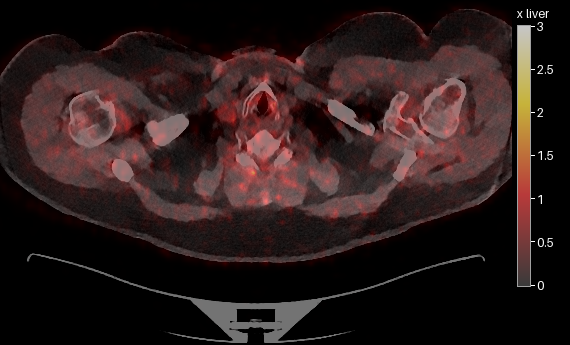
[18F]FDG PET/CT, axial view; PET fused with CT.
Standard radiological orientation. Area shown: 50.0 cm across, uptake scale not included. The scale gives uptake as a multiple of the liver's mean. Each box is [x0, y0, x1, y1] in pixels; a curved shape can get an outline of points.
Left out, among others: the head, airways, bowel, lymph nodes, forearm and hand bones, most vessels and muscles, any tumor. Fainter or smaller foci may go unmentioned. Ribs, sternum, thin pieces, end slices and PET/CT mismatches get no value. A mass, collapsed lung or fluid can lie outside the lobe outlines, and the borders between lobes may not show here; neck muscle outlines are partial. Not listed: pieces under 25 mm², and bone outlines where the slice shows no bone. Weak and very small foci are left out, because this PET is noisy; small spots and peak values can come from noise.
Lower neck.
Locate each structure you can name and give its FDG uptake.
Structures:
- Left lobe of the thyroid: [282, 104, 289, 115]
- Left paraspinal muscles (part): [274, 165, 305, 200]; about 0.5 x liver
- Right paraspinal muscles (part): [226, 167, 259, 200]; about 0.5 x liver
- Left clavicle: outline 327,98 346,106 359,123 374,126 374,132 367,134 357,126 336,117 325,105; about 0.1 x liver
- Right clavicle: [147, 112, 189, 145]; about 0.2 x liver
- Left humerus: [419, 76, 466, 137]; about 0.4 x liver
- Right humerus: [69, 90, 115, 148]; about 0.3 x liver
- Left scapula: outline 401,92 407,95 400,110 401,117 415,119 435,140 432,145 416,143 413,146 417,155 415,161 400,181 394,181 394,172 408,143 400,135 384,131 384,119 394,98; about 0.4 x liver
- Right scapula: [112, 158, 134, 181]; about 0.3 x liver
- Cervical vertebrae (parts of two levels): [236, 132, 289, 157] and [278, 150, 292, 160] and [236, 153, 248, 158] and [236, 159, 255, 166] and [275, 159, 286, 165]; about 0.5 x liver